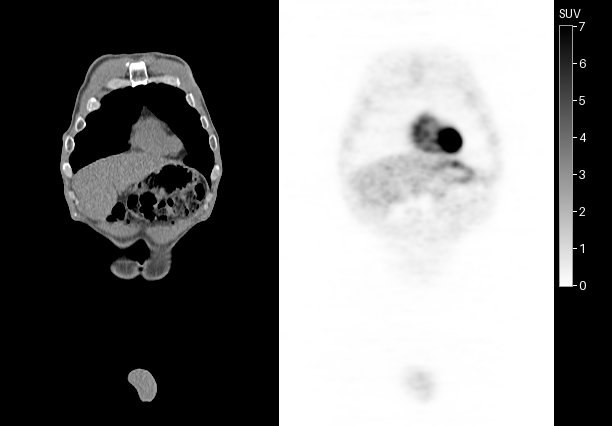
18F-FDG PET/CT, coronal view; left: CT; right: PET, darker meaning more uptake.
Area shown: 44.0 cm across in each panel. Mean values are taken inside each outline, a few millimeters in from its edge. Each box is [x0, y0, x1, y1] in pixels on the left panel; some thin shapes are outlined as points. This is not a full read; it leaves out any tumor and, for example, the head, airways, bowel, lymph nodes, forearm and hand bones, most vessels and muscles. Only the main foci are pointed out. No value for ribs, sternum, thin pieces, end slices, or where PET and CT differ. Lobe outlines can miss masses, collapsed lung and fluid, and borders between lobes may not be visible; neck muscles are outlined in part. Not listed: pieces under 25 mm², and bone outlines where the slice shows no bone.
The plane lies in the front part of the trunk.
| Structure | Location | Uptake |
|---|---|---|
| liver | [73, 152, 171, 219] | mean SUV 1.5 |
| lower lobe of the left lung | [195, 167, 211, 183] | - |
| lower lobe of the right lung | [71, 161, 86, 172] | - |
| middle lobe of the right lung | [70, 109, 138, 162] | mean SUV 0.3, well below the liver |
| upper lobe of the left lung | [145, 83, 213, 168] | mean SUV 0.3, well below the liver |
| upper lobe of the right lung | [99, 84, 142, 110] | mean SUV 0.4, well below the liver |
| stomach with its contents | [132, 163, 197, 200] | mean SUV 1.6, similar to the liver |
| heart muscle | [166, 133, 185, 155] | peak above the display maximum of SUV 7 |
| left ventricle | [173, 141, 180, 149] | - |
| right ventricle | [132, 116, 169, 155] | mean SUV 4.8, well above the liver |
| sternum | [129, 62, 147, 87] | - |
| left ribs | [177, 79, 178, 85] and [187, 94, 194, 104] and [201, 116, 208, 127] | - |